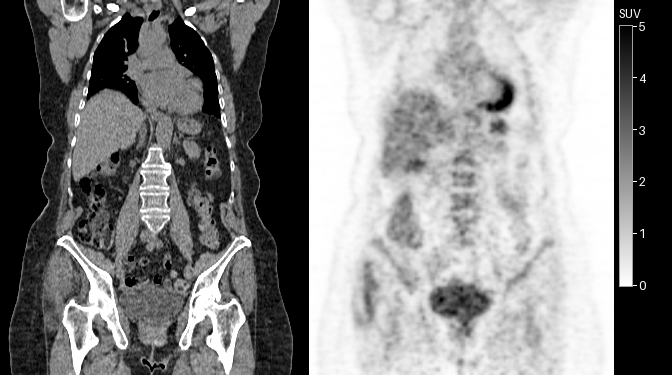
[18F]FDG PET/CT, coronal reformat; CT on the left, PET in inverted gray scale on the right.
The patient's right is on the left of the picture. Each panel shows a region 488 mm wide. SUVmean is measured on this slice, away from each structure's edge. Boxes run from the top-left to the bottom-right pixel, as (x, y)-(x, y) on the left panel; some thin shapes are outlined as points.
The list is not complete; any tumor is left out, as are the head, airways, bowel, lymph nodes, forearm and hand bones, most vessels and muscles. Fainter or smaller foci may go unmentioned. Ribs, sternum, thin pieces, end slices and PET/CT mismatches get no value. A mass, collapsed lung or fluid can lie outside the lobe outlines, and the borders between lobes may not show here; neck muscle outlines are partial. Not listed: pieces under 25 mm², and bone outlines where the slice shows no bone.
The plane lies in the middle of the trunk.
[{"structure": "left adrenal gland", "location": "(173, 135)-(179, 143)"}, {"structure": "right adrenal gland", "location": "(137, 135)-(143, 147)"}, {"structure": "urinary bladder", "location": "(120, 287)-(183, 325)", "uptake": "peak over SUV 5, where the scale ends"}, {"structure": "liver", "location": "(72, 90)-(145, 179)", "uptake": "SUVmean about 2.2"}, {"structure": "left lower lobe", "location": "(215, 112)-(219, 115)"}, {"structure": "right lower lobe", "location": "(126, 90)-(136, 104)"}, {"structure": "right middle lobe", "location": "(88, 69)-(134, 95)", "uptake": "SUVmean about 0.8, well below the liver"}, {"structure": "left upper lobe", "location": "(168, 17)-(218, 113)", "uptake": "SUVmean about 0.6, well below the liver"}, {"structure": "right upper lobe", "location": "(91, 13)-(141, 72)", "uptake": "SUVmean about 0.6, well below the liver"}, {"structure": "pancreas", "location": "(184, 139)-(200, 156)", "uptake": "SUVmean about 1.6, below the liver"}, {"structure": "stomach", "location": "(177, 116)-(200, 134)", "uptake": "SUVmean about 3.0, above the liver"}, {"structure": "myocardium", "location": "(171, 79)-(202, 113)", "uptake": "SUVmean about 4.8, well above the liver"}, {"structure": "left atrium", "location": "(142, 71)-(181, 104)", "uptake": "SUVmean about 1.5, below the liver"}, {"structure": "left ventricle", "location": "(173, 82)-(192, 106)", "uptake": "SUVmean about 2.1, similar to the liver"}, {"structure": "aorta", "location": "(156, 116)-(171, 145) and (146, 30)-(165, 50)", "uptake": "SUVmean about 1.6, below the liver"}, {"structure": "left iliac artery", "location": "(156, 240)-(161, 246) and (185, 264)-(191, 269)"}, {"structure": "right iliac artery", "location": "(145, 242)-(153, 250) and (117, 262)-(120, 267)"}, {"structure": "left iliac vein", "location": "(184, 268)-(191, 278)"}, {"structure": "left common iliac vein", "location": "(150, 238)-(157, 245)"}, {"structure": "right common iliac vein", "location": "(140, 232)-(148, 241)"}, {"structure": "right iliac vein", "location": "(115, 266)-(122, 276)"}, {"structure": "inferior vena cava", "location": "(143, 103)-(155, 111) and (138, 127)-(144, 140)"}, {"structure": "pulmonary artery", "location": "(142, 51)-(172, 68)", "uptake": "SUVmean about 1.5, below the liver"}, {"structure": "left gluteus medius", "location": "(232, 247)-(253, 297)", "uptake": "SUVmean about 0.8"}, {"structure": "right gluteus medius", "location": "(45, 253)-(75, 308)", "uptake": "SUVmean about 1.8"}, {"structure": "left gluteus minimus", "location": "(220, 259)-(231, 299)", "uptake": "SUVmean about 0.8"}, {"structure": "right gluteus minimus", "location": "(69, 255)-(89, 299)", "uptake": "SUVmean about 0.8"}, {"structure": "left psoas", "location": "(170, 176)-(192, 258)", "uptake": "SUVmean about 0.7"}, {"structure": "left iliopsoas", "location": "outline (228, 244) (230, 245) (221, 258) (200, 273) (194, 273) (192, 266) (203, 253) (207, 251) (209, 253) (217, 253)", "uptake": "SUVmean about 0.8"}, {"structure": "right iliopsoas", "location": "outline (137, 172) (137, 179) (139, 180) (137, 182) (137, 226) (134, 229) (134, 237) (125, 256) (120, 259) (112, 273) (107, 273) (104, 269) (88, 260) (79, 246) (90, 247) (109, 259) (113, 258) (115, 250) (114, 238) (121, 208)", "uptake": "SUVmean about 0.7"}, {"structure": "left ilium, acetabulum and ischium", "location": "outline (242, 234) (247, 238) (249, 245) (243, 245) (235, 250) (226, 262) (216, 283) (219, 294) (218, 299) (203, 297) (198, 302) (198, 308) (204, 313) (203, 318) (195, 322) (190, 336) (190, 344) (186, 350) (182, 350) (179, 341) (182, 332) (187, 327) (189, 304) (196, 279) (204, 270) (221, 259) (231, 246) (234, 238)", "uptake": "SUVmean about 1.4"}, {"structure": "right ilium, acetabulum and ischium", "location": "outline (64, 234) (71, 236) (73, 243) (88, 261) (104, 270) (110, 277) (117, 318) (120, 329) (127, 341) (125, 348) (117, 346) (111, 330) (107, 327) (107, 321) (100, 314) (100, 304) (97, 305) (91, 301) (91, 283) (85, 268) (67, 248) (58, 245) (59, 238)", "uptake": "SUVmean about 1.4"}, {"structure": "left clavicle", "location": "(185, 7)-(194, 16)"}, {"structure": "right clavicle", "location": "(107, 4)-(117, 10)"}, {"structure": "left femur", "location": "(195, 294)-(244, 374)", "uptake": "SUVmean about 1.1"}, {"structure": "right femur", "location": "(62, 298)-(106, 374)", "uptake": "SUVmean about 1.2"}, {"structure": "left humerus", "location": "(237, 0)-(243, 1)"}, {"structure": "right humerus", "location": "(60, 0)-(86, 21)", "uptake": "SUVmean about 0.6"}, {"structure": "right scapula", "location": "(94, 6)-(100, 12)"}, {"structure": "vertebrae (parts of four levels)", "location": "(142, 148)-(169, 168) and (140, 171)-(169, 188) and (140, 193)-(169, 211) and (142, 216)-(168, 233)", "uptake": "SUVmean about 2.3"}, {"structure": "right ribs", "location": "(109, 17)-(120, 27) and (96, 34)-(102, 42) and (90, 52)-(92, 61) and (87, 71)-(90, 80) and (83, 88)-(87, 95) and (79, 101)-(83, 108) and (74, 114)-(78, 125) and (71, 137)-(75, 145) and (67, 157)-(70, 166) and (68, 187)-(71, 194)"}, {"structure": "left ribs", "location": "(184, 21)-(195, 29) and (201, 36)-(205, 44) and (212, 54)-(216, 61) and (215, 71)-(218, 80) and (218, 84)-(221, 93) and (219, 99)-(223, 108) and (221, 114)-(225, 125) and (226, 137)-(230, 145) and (231, 161)-(233, 170) and (229, 191)-(233, 201)"}]
Increased uptake in or close to the urinary bladder lies at (136, 309)-(147, 314), (146, 294)-(159, 305) and (166, 292)-(175, 301); highest among them: peak SUV 4.7 in this picture.